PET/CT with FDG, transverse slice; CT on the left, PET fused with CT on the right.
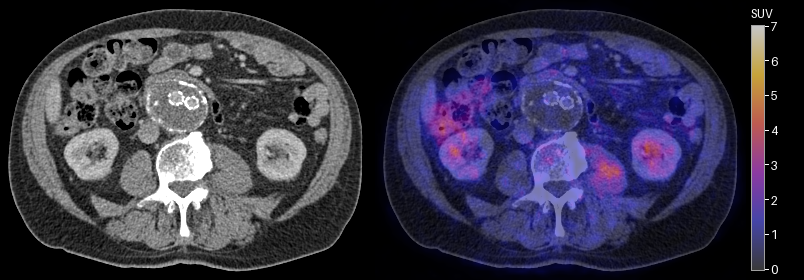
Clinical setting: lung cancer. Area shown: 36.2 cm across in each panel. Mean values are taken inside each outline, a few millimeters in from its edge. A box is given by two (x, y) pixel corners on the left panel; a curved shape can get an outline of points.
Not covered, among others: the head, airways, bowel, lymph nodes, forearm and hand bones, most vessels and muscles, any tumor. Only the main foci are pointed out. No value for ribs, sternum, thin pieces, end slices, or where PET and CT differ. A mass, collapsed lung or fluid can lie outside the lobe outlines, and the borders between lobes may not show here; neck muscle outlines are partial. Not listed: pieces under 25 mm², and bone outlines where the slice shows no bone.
Abdominal level.
Anatomy and uptake:
Left kidney: (256, 129)-(306, 180); mean SUV 2.1
Right kidney: (64, 129)-(118, 178); mean SUV 2.1
Liver: (45, 79)-(60, 123); mean SUV 1.5
Aorta: (149, 82)-(204, 131); mean SUV 0.9
IVC: (138, 121)-(158, 143); mean SUV 1.2
Left paraspinal muscles: (192, 201)-(251, 248); mean SUV 1.0
Right paraspinal muscles: (110, 207)-(178, 248); mean SUV 0.9
Left psoas muscle: (215, 145)-(249, 192); mean SUV 2.8
Right psoas muscle: (121, 152)-(152, 194); mean SUV 1.0
Vertebrae (parts of two levels): outline (193, 132) (201, 133) (211, 168) (195, 180) (172, 180) (166, 184) (182, 199) (195, 190) (201, 190) (203, 195) (200, 200) (190, 201) (186, 207) (184, 221) (188, 235) (181, 235) (181, 212) (174, 200) (168, 203) (147, 200) (141, 206) (138, 204) (154, 195) (161, 186) (156, 171) (156, 156) (161, 149) and (169, 202)-(174, 211); mean SUV 1.5